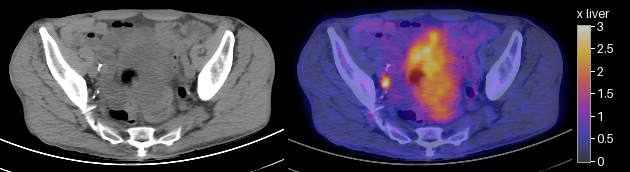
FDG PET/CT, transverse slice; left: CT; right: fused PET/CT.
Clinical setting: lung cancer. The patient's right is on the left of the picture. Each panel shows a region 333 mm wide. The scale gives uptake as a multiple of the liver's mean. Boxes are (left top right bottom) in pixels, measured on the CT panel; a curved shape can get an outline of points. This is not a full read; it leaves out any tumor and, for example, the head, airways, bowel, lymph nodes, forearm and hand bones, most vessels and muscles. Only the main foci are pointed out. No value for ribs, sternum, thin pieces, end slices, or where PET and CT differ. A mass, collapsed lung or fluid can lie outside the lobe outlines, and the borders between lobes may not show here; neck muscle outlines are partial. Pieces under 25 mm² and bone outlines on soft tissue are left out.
The slice passes through the pelvis.
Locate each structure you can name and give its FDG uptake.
The left iliac artery is at (182 56 188 64). Right iliac artery: (97 64 103 71). Left iliac vein at (184 64 193 78). Right iliac vein: (89 67 96 77). The left deep back muscles are at (153 146 163 153). Right deep back muscles: (119 145 135 154). Left gluteus maximus outline 263,92 266,95 267,108 260,123 188,147 177,146 179,140 199,130 215,117 236,110: mean uptake 0.4 times the liver's. Right gluteus maximus, outline 26,101 36,103 58,121 98,137 107,145 107,149 99,151 44,138 27,117, mean uptake 0.4 times the liver's. Left gluteus medius (215 35 269 111): mean uptake 0.4 times the liver's. Right gluteus medius outline 23,42 28,45 28,62 32,72 72,112 72,119 64,118 32,99 16,83 13,75 14,62 17,50: mean uptake 0.4 times the liver's. Left gluteus minimus outline 241,33 248,35 247,62 234,84 220,93 235,63 237,40: mean uptake 0.3 times the liver's. Right gluteus minimus, outline 33,36 38,38 44,62 66,98 55,93 35,69 30,43, mean uptake 0.4 times the liver's. Left iliopsoas outline 222,21 227,21 230,25 217,47 203,65 194,65 189,55 190,49 207,39: mean uptake 0.4 times the liver's. Right iliopsoas outline 49,27 73,50 87,48 91,52 91,63 83,73 75,71 64,59 48,31: mean uptake 0.5 times the liver's. The left ilium is at (198 31 233 99), mean uptake 0.6 times the liver's. Right ilium outline 41,27 53,40 63,60 84,81 86,105 91,108 88,112 92,125 53,76 47,63 39,30: mean uptake 0.7 times the liver's. Sacrum, outline 98,124 128,140 128,130 138,127 151,128 155,139 176,129 179,129 179,136 170,144 153,143 144,148 143,155 139,155 135,145 122,141 112,143 104,138, mean uptake 0.6 times the liver's.
Further areas of uptake in the abdomen or pelvis: (120 32 161 103) and (93 77 101 87); highest among them: peak over 3 x liver, where the scale ends.